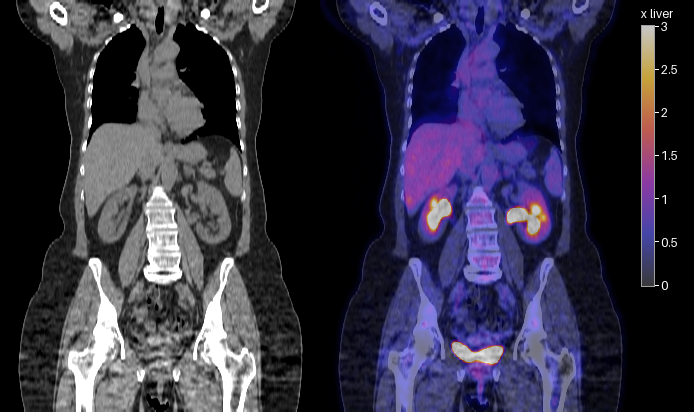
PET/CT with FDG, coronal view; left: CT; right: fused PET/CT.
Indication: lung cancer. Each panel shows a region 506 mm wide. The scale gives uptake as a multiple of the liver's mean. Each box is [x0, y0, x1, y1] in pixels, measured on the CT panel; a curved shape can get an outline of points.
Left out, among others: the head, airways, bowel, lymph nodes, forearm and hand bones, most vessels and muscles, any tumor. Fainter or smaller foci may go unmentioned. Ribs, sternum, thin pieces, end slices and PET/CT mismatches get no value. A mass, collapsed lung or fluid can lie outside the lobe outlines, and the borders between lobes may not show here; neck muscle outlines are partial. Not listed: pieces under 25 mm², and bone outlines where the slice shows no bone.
The plane lies in the middle of the trunk.
| Structure | Location | Uptake |
|---|---|---|
| left adrenal | [183, 165, 193, 174] | - |
| bladder | [136, 346, 152, 358] and [169, 350, 177, 355] | peak above the display maximum of 3 x liver |
| left kidney | [196, 181, 230, 242] | about 1.4 x liver |
| right kidney | [98, 184, 136, 242] | about 1.7 x liver |
| liver | [85, 125, 146, 217] and [153, 140, 162, 164] | mean uptake on this slice 1.1 times the whole liver's mean |
| lower lobe of the left lung | [186, 100, 239, 146] and [181, 140, 184, 143] | about 0.2 x liver |
| lower lobe of the right lung | outline 109,112 132,112 135,118 133,121 103,121 102,124 98,124 89,133 92,127 92,119 95,122 96,119 103,119 104,115 108,115 | - |
| middle lobe of the right lung | [92, 84, 138, 121] | about 0.3 x liver |
| upper lobe of the left lung | [174, 25, 235, 108] | about 0.2 x liver |
| upper lobe of the right lung | [93, 25, 145, 90] | about 0.2 x liver |
| pancreas | [199, 165, 215, 177] | - |
| spleen | [224, 147, 242, 196] | about 0.8 x liver |
| stomach with its contents | [172, 144, 206, 161] | about 0.7 x liver |
| left lobe of the thyroid | [165, 0, 176, 21] | - |
| right lobe of the thyroid | [147, 0, 156, 18] | - |
| heart muscle | outline 184,97 195,97 202,106 204,124 198,130 194,130 193,133 176,133 175,130 169,127 169,122 172,122 177,128 190,128 191,125 196,124 195,106 | - |
| left atrium | [165, 94, 181, 118] | - |
| right atrium | [137, 94, 162, 124] | about 0.8 x liver |
| left ventricle | [171, 100, 196, 127] | about 0.6 x liver |
| aorta | [155, 41, 179, 61] and [162, 159, 176, 186] | about 0.8 x liver |
| left iliac vein | [177, 284, 194, 308] | - |
| right iliac vein | [129, 281, 142, 302] | - |
| IVC | [139, 125, 160, 180] | about 0.8 x liver |
| pulmonary artery | [153, 66, 174, 77] | about 0.8 x liver |
| left gluteus medius | [225, 268, 255, 345] | about 0.3 x liver |
| right gluteus medius | [61, 268, 94, 352] | about 0.4 x liver |
| left gluteus minimus | [221, 303, 237, 345] | - |
| right gluteus minimus | outline 93,297 98,297 99,303 94,327 86,339 77,346 77,349 73,349 73,343 76,342 87,324 | about 0.4 x liver |
| left psoas muscle | [176, 209, 201, 283] | about 0.3 x liver |
| left iliopsoas muscle | [203, 275, 217, 305] | - |
| right psoas muscle | [120, 215, 144, 286] | about 0.4 x liver |
| right iliopsoas muscle | [101, 268, 122, 311] | about 0.5 x liver |
| left iliac bone and acetabulum | outline 224,259 232,259 233,262 229,268 226,283 220,293 221,327 226,336 224,339 209,339 204,345 199,345 196,350 196,358 193,358 194,346 197,337 201,333 208,306 213,297 216,296 221,283 221,265 | about 0.5 x liver |
| left ischiopubic ramus | [172, 368, 179, 380] | - |
| right iliac bone and acetabulum | outline 89,259 99,259 100,283 105,296 116,312 116,324 123,343 124,358 121,358 120,350 116,349 116,346 112,345 108,339 101,339 100,336 96,336 93,333 98,320 100,293 | about 0.6 x liver |
| right ischiopubic ramus | [137, 368, 143, 380] | - |
| sacrum | [145, 275, 178, 283] | about 0.9 x liver |
| left clavicle | [202, 9, 209, 18] | - |
| right clavicle | [114, 12, 121, 21] | - |
| left femur | [202, 337, 255, 411] | about 0.3 x liver |
| right femur | [68, 334, 116, 411] | about 0.4 x liver |
| left humerus | [253, 0, 267, 15] | about 0.4 x liver |
| right humerus | [50, 3, 66, 24] | about 0.5 x liver |
| vertebrae (parts of four levels) | [147, 187, 171, 205] and [146, 209, 176, 230] and [147, 231, 178, 252] and [147, 253, 179, 271] | about 0.8 x liver |
| right ribs | [120, 25, 129, 33] and [106, 37, 110, 43] and [95, 53, 98, 61] and [90, 69, 94, 77] and [89, 84, 91, 93] and [87, 100, 91, 108] and [88, 119, 91, 127] and [83, 140, 86, 152] and [81, 165, 83, 174] and [81, 190, 83, 199] | - |
| left ribs | [196, 25, 206, 33] and [213, 37, 218, 43] and [227, 53, 231, 58] and [232, 66, 236, 77] and [235, 84, 239, 93] and [236, 100, 239, 111] and [236, 119, 239, 127] and [240, 140, 243, 149] and [243, 165, 246, 174] and [242, 194, 245, 199] | - |
Increased uptake in or close to the bladder lies at [131, 343, 182, 364]; peak above the display maximum of 3 x liver. Increased uptake in or close to the left kidney lies at [187, 203, 226, 233]; peak above the display maximum of 3 x liver. On PET there is increased uptake at [106, 197, 131, 230], in or next to the right kidney (peak above the display maximum of 3 x liver).